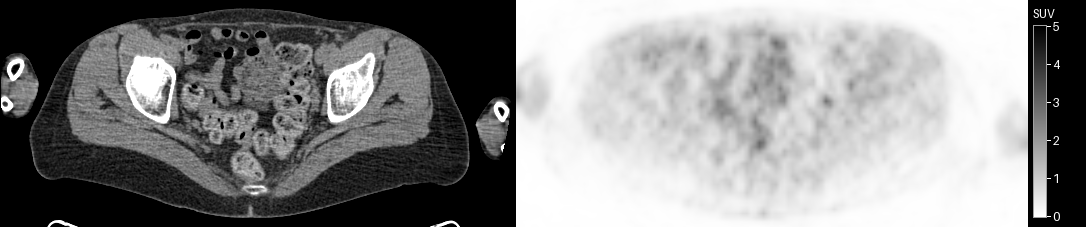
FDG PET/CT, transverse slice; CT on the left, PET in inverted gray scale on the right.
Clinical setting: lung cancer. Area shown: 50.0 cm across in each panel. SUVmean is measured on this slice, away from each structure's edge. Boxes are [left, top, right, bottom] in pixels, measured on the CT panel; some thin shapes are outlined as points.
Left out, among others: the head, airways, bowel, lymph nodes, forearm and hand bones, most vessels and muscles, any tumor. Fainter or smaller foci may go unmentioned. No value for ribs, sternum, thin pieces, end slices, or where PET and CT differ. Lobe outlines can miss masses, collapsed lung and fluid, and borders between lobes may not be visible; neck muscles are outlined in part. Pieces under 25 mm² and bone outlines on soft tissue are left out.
Pelvic level.
On this slice:
Right external iliac or femoral artery: [161, 34, 171, 41]
Left external iliac or femoral vein: [315, 45, 327, 64]
Right external iliac or femoral vein: [172, 39, 182, 50]
Left gluteus maximus: outline 421,119 425,119 427,124 424,133 416,140 383,144 352,153 300,189 281,192 281,181 289,171 329,142 351,131; SUVmean 0.7
Right gluteus maximus: outline 74,108 95,121 150,131 185,148 227,181 230,185 228,194 218,194 170,164 139,150 83,140 72,127; SUVmean 0.7
Left gluteus medius: [361, 50, 427, 124]; SUVmean 0.8
Right gluteus medius: [72, 51, 111, 120]; SUVmean 0.7
Left gluteus minimus: outline 392,51 397,56 393,90 373,113 357,118 374,95 385,70 386,58; SUVmean 0.9
Right gluteus minimus: outline 107,54 113,59 117,81 136,113 118,106 101,87; SUVmean 0.9
Left iliopsoas: [323, 31, 382, 69]; SUVmean 1.1
Right iliopsoas: [123, 27, 176, 61]; SUVmean 1.2
Left ilium and acetabulum: [326, 53, 374, 121]; SUVmean 1.3
Right ilium and acetabulum: [126, 56, 174, 123]; SUVmean 1.0
Coccyx or lowest sacrum: [248, 185, 265, 194]